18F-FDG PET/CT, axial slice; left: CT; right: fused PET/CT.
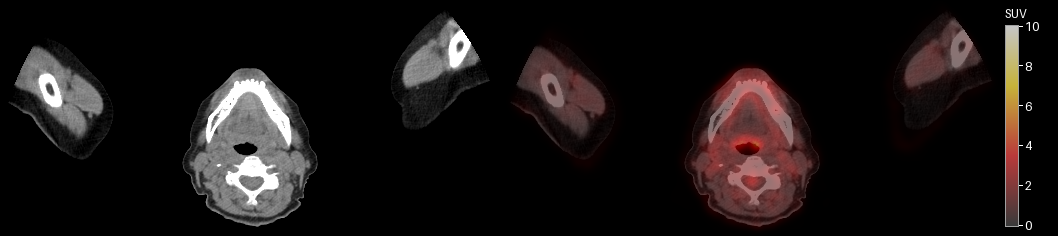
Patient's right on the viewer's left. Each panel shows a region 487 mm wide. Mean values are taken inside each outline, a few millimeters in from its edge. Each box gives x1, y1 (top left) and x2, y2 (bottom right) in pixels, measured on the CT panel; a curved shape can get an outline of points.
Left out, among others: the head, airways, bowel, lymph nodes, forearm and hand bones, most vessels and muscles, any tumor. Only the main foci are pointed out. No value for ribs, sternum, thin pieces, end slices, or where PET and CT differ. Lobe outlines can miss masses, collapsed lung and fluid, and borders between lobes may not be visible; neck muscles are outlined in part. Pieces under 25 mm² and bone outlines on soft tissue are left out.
Level of the middle cervical spine.
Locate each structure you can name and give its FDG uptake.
| Structure | Location | Uptake |
|---|---|---|
| left humerus | x1=449 y1=31 x2=469 y2=65 | mean SUV 0.6 |
| right humerus | x1=39 y1=72 x2=60 y2=106 | mean SUV 0.8 |
| cervical vertebrae (parts of two levels) | x1=243 y1=156 x2=260 y2=164 and outline 242,164 250,170 261,165 267,167 267,175 276,174 276,187 260,190 254,197 255,202 250,202 245,191 226,179 229,171 237,173 | - |
A focus of increased uptake lies at the level of the middle of the neck, near the midline, in front of the spine, at x1=232 y1=138 x2=259 y2=148; SUV up to 4.6 here.